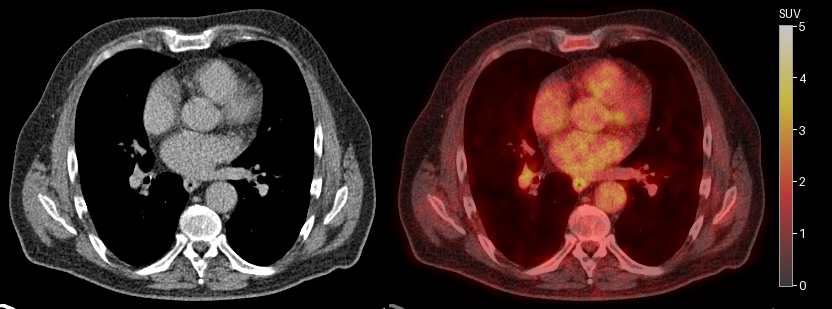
[18F]FDG PET/CT, transverse slice; left: CT; right: fused PET/CT.
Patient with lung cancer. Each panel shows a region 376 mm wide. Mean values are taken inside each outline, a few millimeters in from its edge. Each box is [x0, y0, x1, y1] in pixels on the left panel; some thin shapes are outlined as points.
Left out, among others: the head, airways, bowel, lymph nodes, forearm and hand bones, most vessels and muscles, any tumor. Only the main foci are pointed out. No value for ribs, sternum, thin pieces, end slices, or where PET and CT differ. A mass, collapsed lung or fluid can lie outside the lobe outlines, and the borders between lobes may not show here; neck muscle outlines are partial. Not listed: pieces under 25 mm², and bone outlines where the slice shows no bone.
Thoracic level.
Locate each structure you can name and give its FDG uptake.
Structures:
Lower lobe of the left lung: [227, 152, 312, 264]; mean SUV 0.7
Lower lobe of the right lung: [85, 172, 187, 265] and [144, 161, 152, 170]; mean SUV 0.6
Middle lobe of the right lung: [75, 51, 177, 187]; mean SUV 0.7
Upper lobe of the left lung: [222, 41, 314, 164]; mean SUV 0.5
Upper lobe of the right lung: [82, 183, 97, 197]
Heart muscle: [216, 85, 263, 128]; mean SUV 1.8
Left atrium: [162, 132, 234, 176]; mean SUV 2.5
Right atrium: [141, 80, 178, 134]; mean SUV 2.1
Right ventricle: [165, 60, 240, 102]; mean SUV 2.0
Aorta: [205, 181, 237, 213] and [179, 103, 212, 130]; mean SUV 2.3
Left paraspinal muscles: [205, 262, 243, 285]; mean SUV 0.9
Right paraspinal muscles: [159, 262, 195, 284]; mean SUV 0.8
Left scapula: outline 343,187 347,189 345,202 334,216 325,223 325,218 334,205 336,195
Right scapula: outline 40,195 53,202 58,215 74,232 68,230 46,210 39,198
Sternum: [169, 34, 209, 51]
Vertebrae (parts of two levels): outline 196,205 214,212 220,220 220,230 211,239 207,238 212,236 215,226 211,219 207,220 205,224 205,218 208,219 206,214 190,213 182,216 185,211 and [205, 242, 217, 256] and [184, 245, 195, 256] and [188, 257, 206, 276]
Right ribs: [68, 151, 77, 182] and [75, 197, 86, 217] and [90, 235, 109, 264] and outline 178,235 183,239 183,248 165,268 149,273 138,273 167,255 175,247
Left ribs: [315, 128, 321, 156] and [310, 180, 320, 197] and [299, 217, 312, 241] and outline 223,235 226,244 241,259 259,268 269,268 271,273 250,273 236,268 219,248 219,239